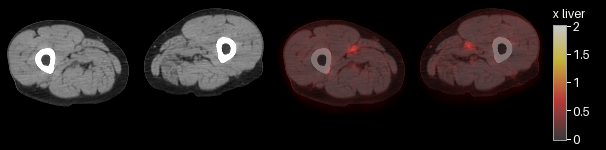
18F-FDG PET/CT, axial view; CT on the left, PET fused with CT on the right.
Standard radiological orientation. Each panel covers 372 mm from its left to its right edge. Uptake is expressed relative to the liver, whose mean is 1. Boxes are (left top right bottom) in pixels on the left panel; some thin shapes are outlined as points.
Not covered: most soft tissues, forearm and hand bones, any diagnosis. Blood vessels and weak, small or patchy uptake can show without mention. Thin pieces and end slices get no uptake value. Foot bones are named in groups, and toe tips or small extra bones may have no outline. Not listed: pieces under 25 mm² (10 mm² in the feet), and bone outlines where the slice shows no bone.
Thigh level.
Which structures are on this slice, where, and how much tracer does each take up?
The left femur is at (216 37 236 62), mean uptake 0.1 times the liver's. The right femur is at (35 48 54 73), mean uptake 0.1 times the liver's.